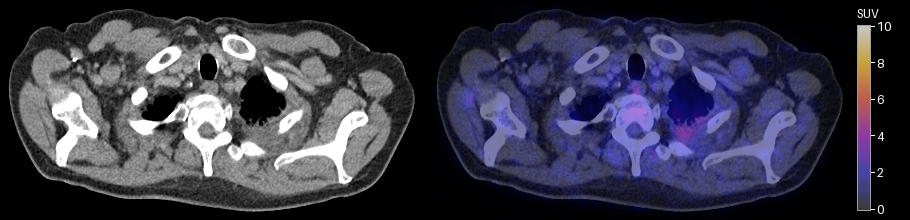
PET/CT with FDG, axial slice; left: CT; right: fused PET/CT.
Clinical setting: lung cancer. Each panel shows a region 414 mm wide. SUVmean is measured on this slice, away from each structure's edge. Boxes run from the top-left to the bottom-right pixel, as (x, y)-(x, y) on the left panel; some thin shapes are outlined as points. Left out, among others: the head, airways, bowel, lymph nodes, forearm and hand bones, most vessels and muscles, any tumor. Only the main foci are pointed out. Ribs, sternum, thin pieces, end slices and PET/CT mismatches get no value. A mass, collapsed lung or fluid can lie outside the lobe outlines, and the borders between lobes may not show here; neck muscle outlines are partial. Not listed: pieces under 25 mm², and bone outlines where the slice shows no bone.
Lower neck and top of the chest.
Anatomy and uptake:
Left upper lobe: (242, 80)-(282, 117)
Right upper lobe: (145, 98)-(174, 119)
Left thyroid lobe: (205, 46)-(226, 66)
Right thyroid lobe: (192, 47)-(204, 63)
Left deep back muscles: (214, 149)-(242, 176); SUVmean about 1.6
Right deep back muscles: (166, 140)-(201, 169); SUVmean about 1.7
Left clavicle: (223, 35)-(255, 59); SUVmean about 1.3
Right clavicle: (146, 46)-(181, 72); SUVmean about 1.2
Right humerus: (53, 88)-(65, 98)
Left scapula: outline (352, 111) (363, 112) (367, 121) (353, 129) (346, 141) (342, 168) (350, 178) (347, 182) (339, 181) (335, 164) (323, 155) (311, 154) (291, 161) (278, 161) (282, 154) (331, 141) (344, 117); SUVmean about 1.3
Right scapula: (52, 91)-(98, 165); SUVmean about 1.3
Vertebrae (parts of three levels): (188, 95)-(217, 106) and outline (217, 104) (224, 115) (224, 126) (217, 129) (205, 120) (196, 129) (205, 140) (213, 140) (222, 133) (230, 135) (227, 143) (218, 145) (211, 152) (208, 176) (203, 169) (202, 150) (183, 134) (183, 130) (188, 126) (192, 110) (210, 109) and (228, 144)-(241, 159); SUVmean about 2.2
Right ribs: (132, 89)-(147, 103) and (163, 105)-(187, 122) and (132, 121)-(159, 132)
Left ribs: (266, 69)-(287, 89) and (226, 106)-(231, 117) and (280, 112)-(299, 131) and (241, 142)-(261, 154)
A focus of increased uptake lies in the lower neck or upper chest, left of the midline, at (247, 126)-(266, 139); peak SUV 3.9 in this picture. Focal uptake in the lower neck or upper chest, near the midline, next to the spine, at (204, 86)-(210, 94): peak SUV 3.4 in this picture. At the edge of a vertebra, degenerative change or muscle can take up FDG; infection, inflammation or a tumor can look the same.